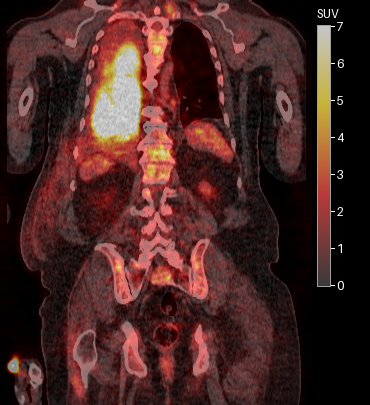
18F-FDG PET/CT, coronal view; PET fused with CT.
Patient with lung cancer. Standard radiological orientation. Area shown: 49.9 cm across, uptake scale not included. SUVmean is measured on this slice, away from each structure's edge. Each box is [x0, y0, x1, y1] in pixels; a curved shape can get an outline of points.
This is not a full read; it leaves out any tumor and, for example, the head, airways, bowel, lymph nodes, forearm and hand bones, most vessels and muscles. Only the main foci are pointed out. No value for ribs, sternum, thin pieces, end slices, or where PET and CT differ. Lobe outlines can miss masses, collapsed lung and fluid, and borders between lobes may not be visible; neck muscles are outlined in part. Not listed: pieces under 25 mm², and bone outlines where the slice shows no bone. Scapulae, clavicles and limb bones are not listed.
The plane lies in the back part of the trunk.
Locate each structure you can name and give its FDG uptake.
| Structure | Location | Uptake |
|---|---|---|
| left kidney | [199, 180, 210, 194] | - |
| liver | [79, 157, 111, 179] | SUVmean 2.3 |
| left lower lobe | [171, 51, 220, 126] | SUVmean 0.6 |
| left upper lobe | [171, 22, 209, 59] | SUVmean 0.5 |
| spleen | [185, 122, 231, 162] | SUVmean 2.5 |
| aorta | [159, 62, 172, 104] | - |
| left deep back muscles | [168, 210, 196, 245] and [161, 0, 179, 18] | SUVmean 1.0 outside the focus |
| right deep back muscles | [133, 0, 153, 16] and [133, 234, 140, 239] | SUVmean 1.2 |
| left gluteus maximus | [232, 277, 268, 342] and [222, 349, 262, 404] | SUVmean 0.7 |
| right gluteus maximus | [74, 304, 79, 312] | - |
| left gluteus medius | [204, 246, 232, 305] | SUVmean 0.8 |
| right gluteus medius | [74, 251, 111, 331] | SUVmean 0.8 |
| left psoas | [174, 174, 177, 181] | - |
| right psoas | [134, 174, 139, 192] | - |
| left hip bone | [191, 238, 207, 299] and [193, 326, 207, 374] | SUVmean 2.4 |
| right hip bone | outline 104,242 105,244 112,244 114,250 117,251 122,259 123,276 132,298 125,303 119,303 115,297 110,262 101,250 94,248 97,244 103,244 and [121, 322, 145, 376] | SUVmean 2.1 |
| sacrum | [151, 259, 192, 293] and [124, 259, 150, 297] | SUVmean 2.1 |
| vertebrae (parts of 16 levels) | [154, 6, 159, 14] and [135, 11, 167, 23] and [172, 13, 178, 20] and [147, 24, 167, 44] and [146, 45, 165, 59] and [144, 58, 162, 70] and [145, 69, 156, 83] and [152, 84, 156, 87] and [146, 107, 159, 110] and [143, 111, 165, 126] and [138, 127, 170, 145] and [140, 144, 173, 162] and [141, 165, 171, 183] and outline 145,187 148,189 148,194 150,195 151,199 151,207 153,208 151,215 149,215 149,204 151,202 144,198 141,194 142,189 144,189 and [161, 187, 177, 215] and [166, 204, 171, 213] and [129, 206, 146, 215] and [146, 212, 165, 233] and [141, 225, 145, 231] and [143, 232, 172, 250] and [140, 240, 142, 250] and [141, 247, 174, 260] | SUVmean 2.9 outside the foci |
| right ribs | [108, 11, 135, 21] and [142, 26, 146, 35] and [96, 30, 103, 40] and [92, 45, 97, 53] and [88, 60, 93, 68] and [86, 75, 90, 85] and [84, 96, 88, 108] and [80, 118, 83, 130] and [73, 146, 76, 158] and [70, 180, 74, 188] | - |
| left ribs | [167, 26, 171, 35] and [202, 30, 210, 40] and [210, 47, 215, 57] and [214, 62, 219, 70] and [218, 75, 222, 85] and [219, 92, 223, 104] and [224, 114, 228, 126] and [232, 139, 234, 151] and [237, 176, 240, 186] | - |
Focal uptake at the level of the pelvis, 24 cm right of the midline, at [7, 358, 18, 372]: peak above SUV 7, the top of the scale. An area of increased uptake lies in the chest, right of the midline, covering [90, 41, 143, 143]; peak above SUV 7, the top of the scale. There is a focus of increased uptake in the spine (peak SUV 6.5 in this picture), at [147, 144, 168, 158]. Focal uptake in the spine, at [147, 165, 154, 173]: peak SUV 5.0 in this picture. There is a focus of increased uptake in the left deep back muscles (peak SUV 4.1 in this picture), at [167, 6, 171, 12].